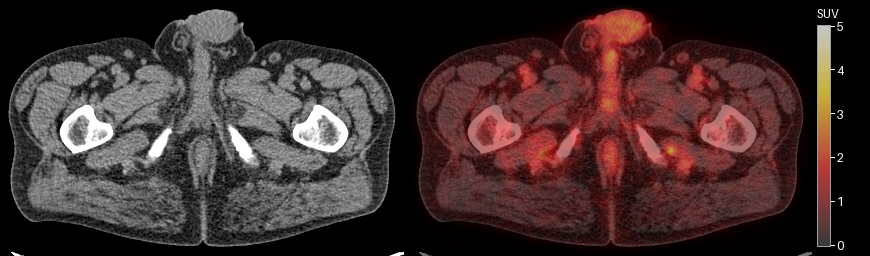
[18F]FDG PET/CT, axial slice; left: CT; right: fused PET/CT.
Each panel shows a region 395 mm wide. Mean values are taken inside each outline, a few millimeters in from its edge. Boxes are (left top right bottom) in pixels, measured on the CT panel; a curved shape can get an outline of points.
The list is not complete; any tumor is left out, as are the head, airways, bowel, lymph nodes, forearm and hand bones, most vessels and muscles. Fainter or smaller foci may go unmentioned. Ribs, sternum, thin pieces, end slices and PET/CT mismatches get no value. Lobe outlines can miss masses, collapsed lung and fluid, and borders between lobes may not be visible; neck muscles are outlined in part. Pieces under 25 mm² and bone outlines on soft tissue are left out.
The slice passes through the pelvis.
Outlined structures:
- Left gluteus maximus: (227 166 366 228); mean SUV 0.5
- Right gluteus maximus: (37 167 181 228); mean SUV 0.5
- Left ischium: (228 124 253 162)
- Right ischium: (148 127 170 158)
- Left femur: (293 105 347 152); mean SUV 1.1
- Right femur: (60 105 112 152); mean SUV 1.2